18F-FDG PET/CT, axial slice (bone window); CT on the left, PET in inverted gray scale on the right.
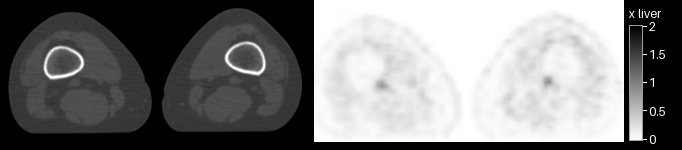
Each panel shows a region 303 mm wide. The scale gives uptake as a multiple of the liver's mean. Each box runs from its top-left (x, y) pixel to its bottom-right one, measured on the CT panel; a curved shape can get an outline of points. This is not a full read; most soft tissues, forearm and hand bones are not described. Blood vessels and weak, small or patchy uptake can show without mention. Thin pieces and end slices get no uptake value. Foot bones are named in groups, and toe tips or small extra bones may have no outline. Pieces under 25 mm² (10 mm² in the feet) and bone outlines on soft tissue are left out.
The slice passes through the thighs.
Left femur (224, 41) to (266, 75): about 0.1 x liver. The right femur is at (43, 45) to (84, 79), about 0.1 x liver.